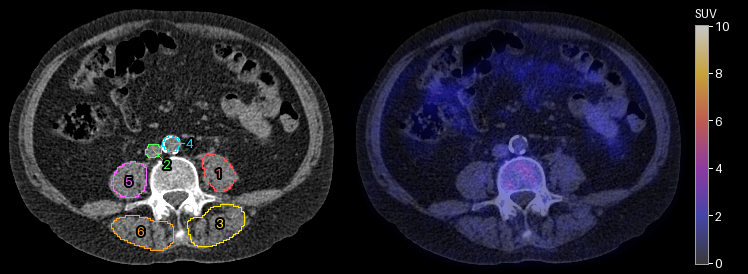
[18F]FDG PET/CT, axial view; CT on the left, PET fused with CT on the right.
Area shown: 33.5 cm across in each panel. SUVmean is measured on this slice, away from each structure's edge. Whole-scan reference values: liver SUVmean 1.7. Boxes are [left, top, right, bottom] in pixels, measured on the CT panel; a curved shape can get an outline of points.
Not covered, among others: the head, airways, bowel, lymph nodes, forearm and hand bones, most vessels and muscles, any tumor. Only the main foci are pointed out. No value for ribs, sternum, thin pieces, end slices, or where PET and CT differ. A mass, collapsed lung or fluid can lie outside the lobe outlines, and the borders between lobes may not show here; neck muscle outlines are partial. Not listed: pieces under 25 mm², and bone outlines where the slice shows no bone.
Abdomen.
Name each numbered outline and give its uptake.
1: left psoas, SUVmean 1.1
2: inferior vena cava
3: left deep back muscles, SUVmean 0.8
4: aorta, SUVmean 1.7, similar to the liver
5: right psoas, SUVmean 1.1
6: right deep back muscles, SUVmean 0.8
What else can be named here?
Vertebrae (parts of two levels): outline 171,157 184,158 192,163 199,190 218,199 205,202 198,214 194,213 190,203 185,203 178,213 164,205 159,209 158,219 147,203 125,210 127,204 151,196 153,167 and [185, 206, 192, 211] and [160, 207, 169, 214]; SUVmean 2.2